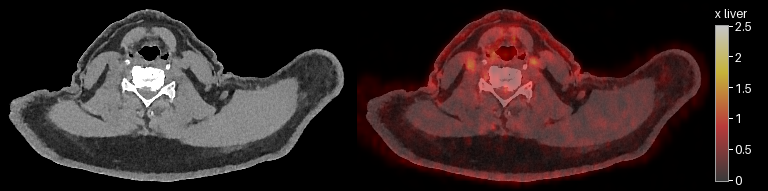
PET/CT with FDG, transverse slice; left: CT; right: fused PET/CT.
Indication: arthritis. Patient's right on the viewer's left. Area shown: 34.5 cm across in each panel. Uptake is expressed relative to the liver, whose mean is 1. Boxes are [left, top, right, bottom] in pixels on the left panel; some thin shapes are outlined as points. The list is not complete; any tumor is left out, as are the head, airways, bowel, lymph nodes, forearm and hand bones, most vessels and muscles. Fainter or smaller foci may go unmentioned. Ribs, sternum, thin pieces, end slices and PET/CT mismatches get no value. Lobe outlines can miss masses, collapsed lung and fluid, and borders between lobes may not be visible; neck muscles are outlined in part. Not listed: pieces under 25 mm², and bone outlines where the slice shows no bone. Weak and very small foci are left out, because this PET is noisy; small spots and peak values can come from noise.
The slice passes through the middle of the neck.
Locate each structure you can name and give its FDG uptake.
| Structure | Location |
|---|---|
| cervical vertebrae (parts of two levels) | [140, 67, 150, 69] and outline 134,67 139,67 140,73 148,77 162,71 164,84 176,82 176,95 173,98 158,96 151,102 150,112 144,110 143,102 133,92 121,90 123,79 132,81 |